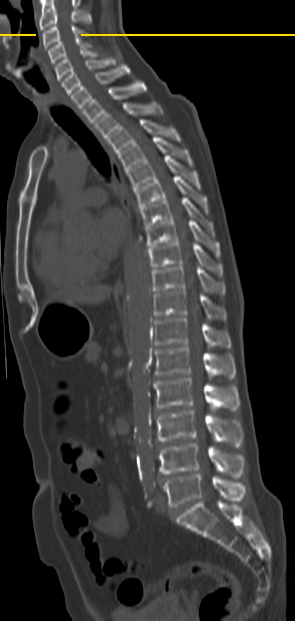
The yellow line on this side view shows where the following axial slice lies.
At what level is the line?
Level: C3.
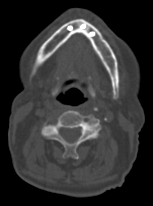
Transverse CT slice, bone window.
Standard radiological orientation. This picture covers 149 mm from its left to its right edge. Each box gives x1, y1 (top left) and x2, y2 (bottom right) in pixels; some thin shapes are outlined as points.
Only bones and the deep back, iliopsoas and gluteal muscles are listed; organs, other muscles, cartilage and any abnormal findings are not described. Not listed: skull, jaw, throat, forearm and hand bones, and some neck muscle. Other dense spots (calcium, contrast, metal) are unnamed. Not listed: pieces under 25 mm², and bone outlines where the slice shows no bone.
C3 vertebra at x1=42 y1=110 x2=101 y2=158.